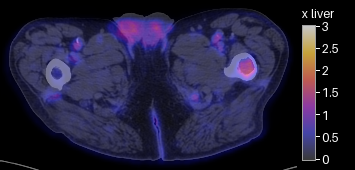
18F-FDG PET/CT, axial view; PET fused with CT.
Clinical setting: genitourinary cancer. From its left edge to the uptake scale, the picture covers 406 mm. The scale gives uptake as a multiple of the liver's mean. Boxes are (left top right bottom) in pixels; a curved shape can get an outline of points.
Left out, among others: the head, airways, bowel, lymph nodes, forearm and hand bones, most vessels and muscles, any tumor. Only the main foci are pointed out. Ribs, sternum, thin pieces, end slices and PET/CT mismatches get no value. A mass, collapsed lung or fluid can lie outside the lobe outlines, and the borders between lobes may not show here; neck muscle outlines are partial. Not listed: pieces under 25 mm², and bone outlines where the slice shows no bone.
Level of the upper thighs, below the pelvic bones.
| Structure | Location | Uptake |
|---|---|---|
| left gluteus maximus | (179 91 256 150) | mean uptake 0.2 times the liver's |
| right gluteus maximus | (50 102 139 148) | mean uptake 0.2 times the liver's |
| left femur | (224 52 256 80) | mean uptake 1.0 times the liver's |
| right femur | (46 58 70 89) | mean uptake 0.4 times the liver's |